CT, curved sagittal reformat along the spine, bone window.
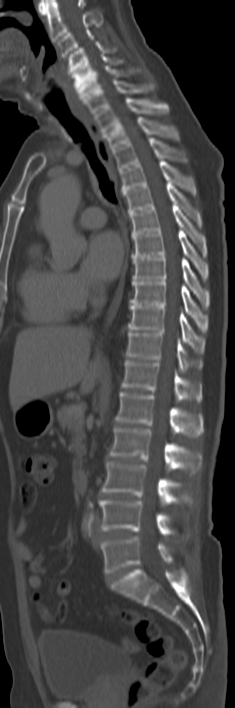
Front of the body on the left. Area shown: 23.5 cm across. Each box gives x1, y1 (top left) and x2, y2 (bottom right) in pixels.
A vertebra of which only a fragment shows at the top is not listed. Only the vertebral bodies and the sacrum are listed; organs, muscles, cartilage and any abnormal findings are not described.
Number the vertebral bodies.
C2 at x1=45 y1=0 x2=66 y2=41 (cut by the top edge). C3: x1=59 y1=36 x2=74 y2=52. C4: x1=69 y1=50 x2=86 y2=65. C5 at x1=71 y1=63 x2=91 y2=77. C6: x1=75 y1=75 x2=97 y2=96. C7: x1=86 y1=91 x2=105 y2=109. The T1 vertebra is at x1=98 y1=109 x2=116 y2=128. T2: x1=108 y1=127 x2=127 y2=145. T3: x1=115 y1=147 x2=136 y2=167. T4 at x1=121 y1=167 x2=144 y2=188. T5 at x1=126 y1=188 x2=152 y2=209. The T6 vertebra is at x1=132 y1=210 x2=158 y2=233. T7: x1=135 y1=234 x2=163 y2=257. The T8 vertebra is at x1=135 y1=258 x2=164 y2=278. T9 at x1=134 y1=282 x2=166 y2=305. The T10 vertebra is at x1=131 y1=306 x2=164 y2=329. T11: x1=128 y1=333 x2=161 y2=359. The T12 vertebra is at x1=125 y1=363 x2=156 y2=389. The L1 vertebra is at x1=118 y1=394 x2=153 y2=422. L2: x1=112 y1=429 x2=150 y2=457. L3 at x1=103 y1=462 x2=144 y2=492. L4 at x1=102 y1=501 x2=141 y2=528. L5 at x1=103 y1=539 x2=138 y2=570. Sacrum and coccyx: x1=111 y1=567 x2=205 y2=698.